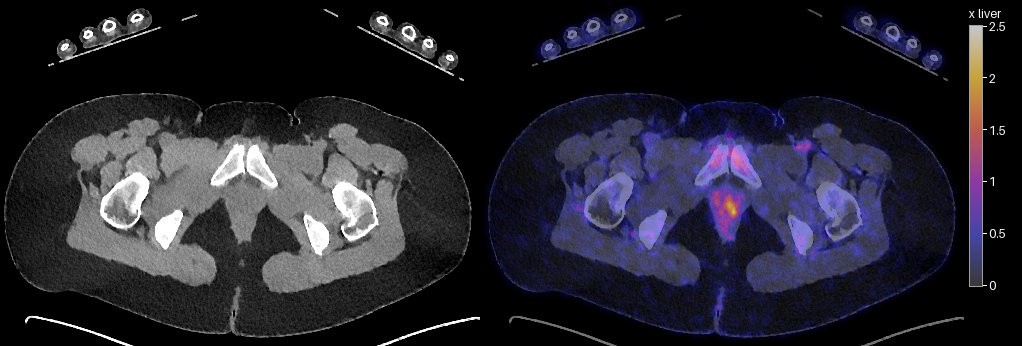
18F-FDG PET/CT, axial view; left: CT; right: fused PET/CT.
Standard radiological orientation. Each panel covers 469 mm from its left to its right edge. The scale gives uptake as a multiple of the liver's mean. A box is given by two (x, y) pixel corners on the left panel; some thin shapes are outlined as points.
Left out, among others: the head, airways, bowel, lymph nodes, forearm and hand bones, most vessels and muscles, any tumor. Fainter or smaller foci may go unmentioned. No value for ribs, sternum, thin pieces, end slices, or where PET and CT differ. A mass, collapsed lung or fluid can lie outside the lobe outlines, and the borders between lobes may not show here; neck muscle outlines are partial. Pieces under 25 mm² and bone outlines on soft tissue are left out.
The slice passes through the pelvis.
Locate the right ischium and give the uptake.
At (155, 211)-(182, 248); mean uptake 0.5 times the liver's.
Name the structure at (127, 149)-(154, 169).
Right iliopsoas, mean uptake 0.2 times the liver's.
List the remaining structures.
Right pubic bone: (210, 145)-(243, 187); mean uptake 0.7 times the liver's
Right femur: (100, 172)-(148, 228); mean uptake 0.3 times the liver's
Left femur: (333, 180)-(378, 239); mean uptake 0.3 times the liver's
Left gluteus maximus: (266, 222)-(399, 292); mean uptake 0.2 times the liver's
Right gluteus maximus: (81, 219)-(214, 283); mean uptake 0.2 times the liver's
Left iliopsoas: (329, 153)-(356, 178); mean uptake 0.1 times the liver's
Left pubic bone: (245, 143)-(277, 190); mean uptake 0.8 times the liver's
Left ischium: (304, 215)-(329, 254); mean uptake 0.5 times the liver's